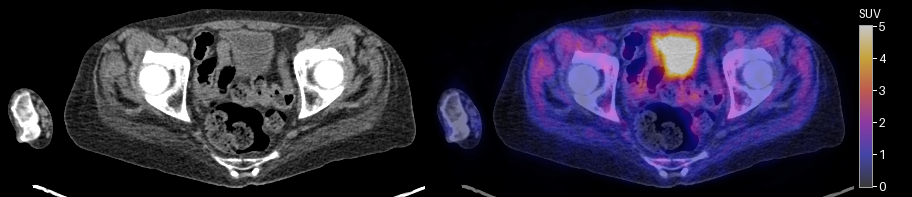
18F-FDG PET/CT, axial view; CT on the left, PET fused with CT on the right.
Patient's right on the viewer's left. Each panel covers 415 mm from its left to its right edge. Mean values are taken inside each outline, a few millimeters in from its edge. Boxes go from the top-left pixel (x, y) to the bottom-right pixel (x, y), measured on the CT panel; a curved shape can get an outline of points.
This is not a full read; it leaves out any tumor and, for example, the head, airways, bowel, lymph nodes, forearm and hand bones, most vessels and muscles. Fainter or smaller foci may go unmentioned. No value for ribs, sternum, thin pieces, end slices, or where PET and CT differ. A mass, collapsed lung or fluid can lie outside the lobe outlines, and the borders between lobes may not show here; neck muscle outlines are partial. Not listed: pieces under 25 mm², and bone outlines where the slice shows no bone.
Pelvic level.
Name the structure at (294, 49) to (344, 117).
Left ilium and acetabulum, SUVmean 1.4.
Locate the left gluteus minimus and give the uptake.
Outline (362, 52) (368, 53) (364, 82) (350, 99) (343, 102) (343, 93) (357, 74); SUVmean 1.2.
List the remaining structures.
Left iliopsoas: (312, 29) to (353, 48); SUVmean 1.8
Urinary bladder: (225, 30) to (272, 70); peak above SUV 5, the top of the scale
Left external iliac or femoral artery: (306, 33) to (316, 43)
Right ilium and acetabulum: (140, 50) to (190, 120); SUVmean 1.3
Left external iliac or femoral vein: (297, 41) to (305, 49)
Right gluteus minimus: outline (118, 64) (122, 67) (123, 77) (139, 93) (147, 106) (138, 105) (120, 91) (117, 85)
Left gluteus medius: (351, 60) to (381, 109); SUVmean 1.3
Right gluteus medius: (98, 64) to (128, 112); SUVmean 1.6
Right external iliac or femoral artery: (168, 36) to (177, 45)
Right external iliac or femoral vein: (177, 43) to (187, 52)
Left femur: (316, 62) to (343, 86)
Left gluteus maximus: outline (377, 103) (384, 104) (384, 112) (371, 128) (326, 143) (304, 156) (294, 159) (286, 156) (288, 147) (311, 130) (353, 117); SUVmean 1.2
Right gluteus maximus: outline (106, 112) (177, 133) (196, 144) (208, 160) (194, 159) (124, 136) (106, 123); SUVmean 1.0
Sacrum: outline (272, 152) (276, 152) (277, 156) (261, 162) (257, 166) (256, 174) (252, 174) (253, 168) (237, 168) (234, 170) (236, 176) (231, 174) (230, 168) (214, 157) (225, 160) (256, 160) (265, 158)
Right iliopsoas: (128, 30) to (174, 52); SUVmean 1.9
Right femur: (139, 66) to (168, 92); SUVmean 0.7